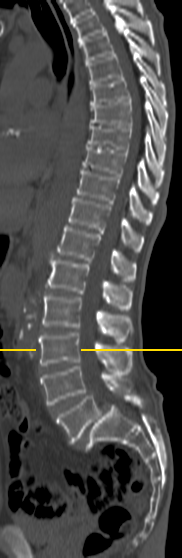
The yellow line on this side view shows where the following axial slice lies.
The slice is at L3.
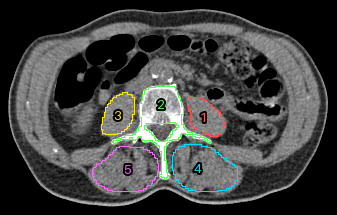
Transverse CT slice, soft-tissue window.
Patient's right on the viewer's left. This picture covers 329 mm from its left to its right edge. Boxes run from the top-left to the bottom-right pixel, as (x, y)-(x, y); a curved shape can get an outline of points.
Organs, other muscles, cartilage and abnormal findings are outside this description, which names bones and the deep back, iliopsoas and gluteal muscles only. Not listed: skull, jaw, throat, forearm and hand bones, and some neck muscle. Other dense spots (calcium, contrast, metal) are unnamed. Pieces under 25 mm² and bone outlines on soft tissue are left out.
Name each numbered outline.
1: left psoas
2: L3 vertebra
3: right psoas
4: left deep back muscles
5: right deep back muscles